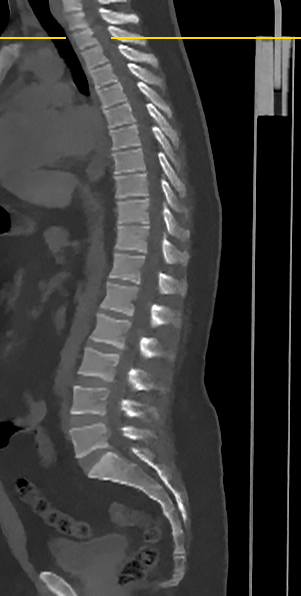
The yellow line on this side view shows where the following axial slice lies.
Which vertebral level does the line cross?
The line crosses the T2 vertebral body.
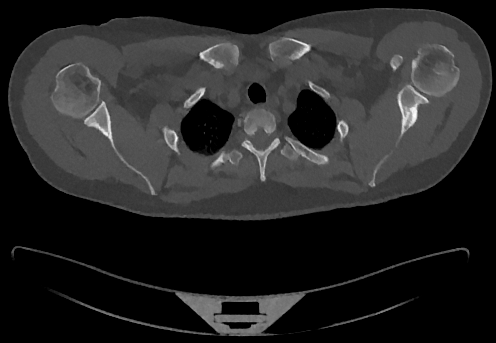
Axial CT, bone window.
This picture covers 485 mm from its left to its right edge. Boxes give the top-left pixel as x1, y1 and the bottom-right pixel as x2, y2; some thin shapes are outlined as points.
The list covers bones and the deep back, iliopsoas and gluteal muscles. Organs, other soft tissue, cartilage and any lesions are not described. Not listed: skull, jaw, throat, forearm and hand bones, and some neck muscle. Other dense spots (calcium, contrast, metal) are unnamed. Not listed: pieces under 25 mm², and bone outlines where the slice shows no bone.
| Structure | Location |
|---|---|
| T2 vertebra | x1=243 y1=110 x2=276 y2=135 and outline 243,143 252,146 259,153 264,153 271,145 276,146 265,157 264,182 260,181 259,159 255,153 246,149 |
| part of T3 | x1=280 y1=145 x2=298 y2=158 and x1=229 y1=150 x2=244 y2=164 and x1=272 y1=139 x2=279 y2=145 and x1=245 y1=140 x2=252 y2=145 |
| left 1st rib | x1=307 y1=78 x2=329 y2=97 |
| left 2nd rib | x1=339 y1=120 x2=348 y2=140 |
| left 3rd rib | outline 284,137 303,144 317,154 328,155 329,162 315,163 307,159 |
| right 1st rib | x1=184 y1=86 x2=204 y2=107 |
| right 2nd rib | x1=161 y1=124 x2=177 y2=151 |
| right 3rd rib | x1=206 y1=150 x2=230 y2=170 |
| left clavicle | x1=269 y1=37 x2=308 y2=59 |
| right clavicle | x1=200 y1=42 x2=238 y2=67 |
| left humerus | x1=411 y1=44 x2=459 y2=96 |
| right humerus | x1=51 y1=62 x2=99 y2=118 |
| left scapula | outline 406,83 413,83 430,102 419,108 416,122 399,140 393,154 379,166 374,185 371,185 378,163 391,153 402,132 402,111 397,94 and x1=392 y1=56 x2=402 y2=67 |
| right scapula | outline 102,100 109,111 115,149 128,165 146,177 153,193 147,183 122,162 108,139 85,124 84,117 |
| left deep back muscles | x1=267 y1=154 x2=298 y2=179 |
| right deep back muscles | x1=225 y1=155 x2=257 y2=180 |